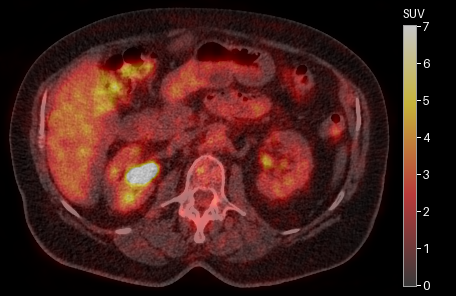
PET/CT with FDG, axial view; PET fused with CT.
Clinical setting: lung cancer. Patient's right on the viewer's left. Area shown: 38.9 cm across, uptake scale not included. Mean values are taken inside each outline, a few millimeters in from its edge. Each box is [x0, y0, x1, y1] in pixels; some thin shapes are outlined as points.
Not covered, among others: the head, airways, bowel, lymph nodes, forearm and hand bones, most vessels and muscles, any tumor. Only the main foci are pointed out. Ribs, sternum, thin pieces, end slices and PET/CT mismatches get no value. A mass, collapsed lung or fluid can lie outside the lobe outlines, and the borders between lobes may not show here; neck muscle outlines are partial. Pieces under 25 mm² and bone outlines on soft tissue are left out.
The slice passes through the abdomen.
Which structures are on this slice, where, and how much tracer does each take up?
Anatomy and uptake:
Left kidney: [255, 130, 311, 197]; mean SUV 2.4, below the liver
Right kidney: [102, 145, 153, 210]; mean SUV 2.9, similar to the liver
Liver: [46, 54, 121, 206] and [169, 34, 193, 50]; mean SUV 3.0
Pancreas: [145, 101, 188, 138]; mean SUV 1.6, below the liver
Spleen: [332, 147, 345, 183]
Stomach with its contents: [162, 39, 273, 100]; mean SUV 1.9, below the liver
Aorta: [206, 125, 227, 147]; mean SUV 2.6, similar to the liver
IVC: [171, 133, 191, 147]
Left paraspinal muscles: [208, 215, 271, 258]; mean SUV 1.0
Right paraspinal muscles: [123, 213, 190, 260]; mean SUV 0.8
Left psoas muscle: [229, 165, 244, 201]; mean SUV 1.1
Right psoas muscle: [159, 170, 178, 197]; mean SUV 1.0
Vertebrae (parts of two levels): outline 203,155 213,156 221,162 224,168 222,192 231,204 244,211 244,215 238,210 228,209 220,220 211,204 214,193 199,187 193,193 193,204 188,207 187,215 180,214 178,201 162,206 182,194 192,162 and [189, 207, 216, 241]; mean SUV 2.1
Right ribs: [62, 199, 77, 215] and [115, 228, 130, 232]
Left ribs: [331, 190, 344, 209] and [283, 228, 299, 234]
Increased uptake in or close to the right kidney lies at [125, 162, 158, 186] and [125, 193, 133, 201]; highest among them: peak above the display maximum of SUV 7.
There is increased uptake at [97, 82, 119, 93] and [124, 68, 133, 73] (highest among them: SUV up to 5.9 here).